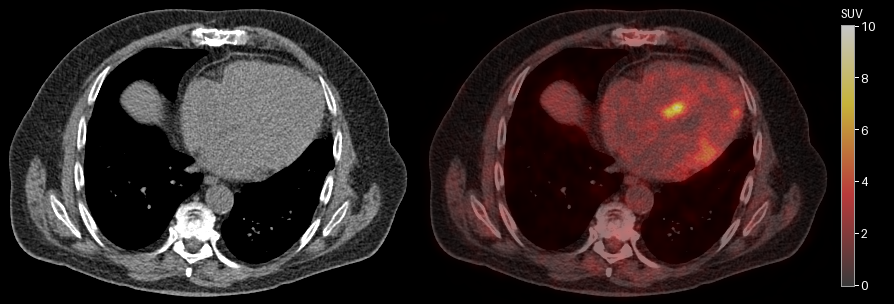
[18F]FDG PET/CT, axial slice; CT on the left, PET fused with CT on the right.
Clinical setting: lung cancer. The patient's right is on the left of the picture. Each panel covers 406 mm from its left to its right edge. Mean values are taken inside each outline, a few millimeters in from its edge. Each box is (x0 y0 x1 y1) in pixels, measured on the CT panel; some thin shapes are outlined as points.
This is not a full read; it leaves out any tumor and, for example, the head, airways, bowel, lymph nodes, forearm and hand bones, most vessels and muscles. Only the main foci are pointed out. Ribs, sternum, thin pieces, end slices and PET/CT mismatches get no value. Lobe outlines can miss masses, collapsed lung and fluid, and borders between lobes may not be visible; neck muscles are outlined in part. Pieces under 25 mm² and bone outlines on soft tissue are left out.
Lower chest and upper abdomen.
Anatomy and uptake:
- Liver: (123 82 160 120)
- Lower lobe of the left lung: (221 139 333 263); mean SUV 0.7
- Lower lobe of the right lung: (84 105 202 249); mean SUV 0.6
- Middle lobe of the right lung: (93 49 205 114); mean SUV 0.5
- Heart muscle: outline 298,75 310,79 322,95 323,115 319,131 293,163 276,171 260,171 258,165 282,158 303,137 314,117 314,95 303,84 291,84 281,89 259,114 247,118 237,128 235,118 270,84; mean SUV 3.6
- Left atrium: (203 133 257 175); mean SUV 1.6
- Right atrium: (180 82 231 149); mean SUV 1.9
- Left ventricle: (237 85 314 164); mean SUV 2.2
- Right ventricle: (210 61 299 118); mean SUV 1.9
- Aorta: (206 185 234 214); mean SUV 1.5
- Left paraspinal muscles: (195 261 236 281); mean SUV 1.3
- Right paraspinal muscles: (144 253 183 274); mean SUV 1.4
- Left scapula: (323 203 346 235)
- Right scapula: outline 51,197 54,197 63,206 79,236 74,234 56,215 51,204
- Sternum: (201 28 239 45)
- Vertebrae (parts of three levels): (175 216 214 240) and (175 241 183 248) and (201 244 209 251) and (174 247 211 261) and (186 267 191 275)
- Right ribs: (89 67 108 103) and (78 119 85 149) and (75 164 83 189) and (80 204 103 246) and (155 228 175 253)
- Left ribs: (320 78 336 114) and (334 132 340 161) and (320 178 331 205) and (297 219 319 251) and (211 232 240 268)